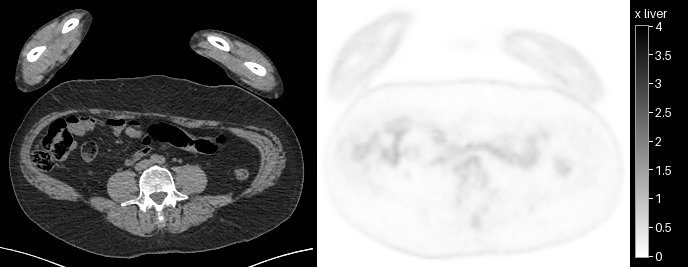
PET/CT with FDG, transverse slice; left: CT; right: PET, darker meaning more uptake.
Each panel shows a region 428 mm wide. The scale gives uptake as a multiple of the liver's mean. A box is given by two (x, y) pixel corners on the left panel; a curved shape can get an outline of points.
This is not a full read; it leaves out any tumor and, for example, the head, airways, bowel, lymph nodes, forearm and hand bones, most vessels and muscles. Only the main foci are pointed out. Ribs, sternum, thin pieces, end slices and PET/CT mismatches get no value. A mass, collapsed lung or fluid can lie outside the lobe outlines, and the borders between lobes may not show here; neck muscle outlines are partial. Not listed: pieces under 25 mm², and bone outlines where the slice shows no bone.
Abdomen.
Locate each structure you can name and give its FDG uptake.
| Structure | Location | Uptake |
|---|---|---|
| left common iliac artery | (159, 156)-(164, 163) | - |
| inferior vena cava | (136, 159)-(149, 169) | - |
| left deep back muscles | (166, 200)-(210, 231) | mean uptake 0.1 times the liver's |
| right deep back muscles | (108, 208)-(155, 234) | mean uptake 0.1 times the liver's |
| left psoas | (175, 166)-(205, 191) | mean uptake 0.1 times the liver's |
| right psoas | (108, 171)-(136, 199) | mean uptake 0.1 times the liver's |
| vertebra | (121, 166)-(187, 210) | mean uptake 0.4 times the liver's |